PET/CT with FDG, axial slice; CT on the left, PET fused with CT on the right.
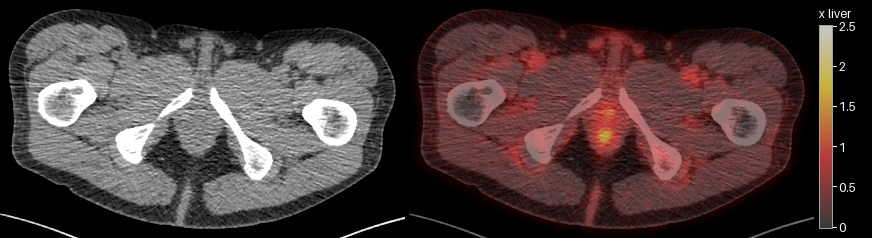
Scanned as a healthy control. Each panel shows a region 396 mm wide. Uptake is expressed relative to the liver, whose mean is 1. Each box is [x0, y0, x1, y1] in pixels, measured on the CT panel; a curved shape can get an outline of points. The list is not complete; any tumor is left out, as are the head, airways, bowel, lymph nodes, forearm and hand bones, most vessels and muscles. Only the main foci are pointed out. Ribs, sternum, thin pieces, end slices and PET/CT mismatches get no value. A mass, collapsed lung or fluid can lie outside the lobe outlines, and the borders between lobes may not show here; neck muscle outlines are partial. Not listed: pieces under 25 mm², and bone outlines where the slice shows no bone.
Pelvis.
The left gluteus maximus is at [206, 149, 358, 213], mean uptake 0.3 times the liver's. Right gluteus maximus [31, 125, 171, 202]: mean uptake 0.3 times the liver's. Left iliopsoas [295, 83, 316, 101]: mean uptake 0.3 times the liver's. The right iliopsoas is at [83, 60, 111, 81], mean uptake 0.3 times the liver's. The left inferior pubic (ischiopubic) ramus and ischium are at outline 211,88 227,106 242,133 271,155 270,167 262,178 252,179 246,173 242,149 212,105, mean uptake 0.6 times the liver's. Right inferior pubic (ischiopubic) ramus and ischium outline 186,89 190,89 191,94 187,101 157,121 145,138 141,159 126,161 118,150 115,137 125,129 148,125 156,120 163,109: mean uptake 0.4 times the liver's. Left femur [302, 98, 356, 146]: mean uptake 0.2 times the liver's. Right femur, [37, 79, 95, 126], mean uptake 0.2 times the liver's.